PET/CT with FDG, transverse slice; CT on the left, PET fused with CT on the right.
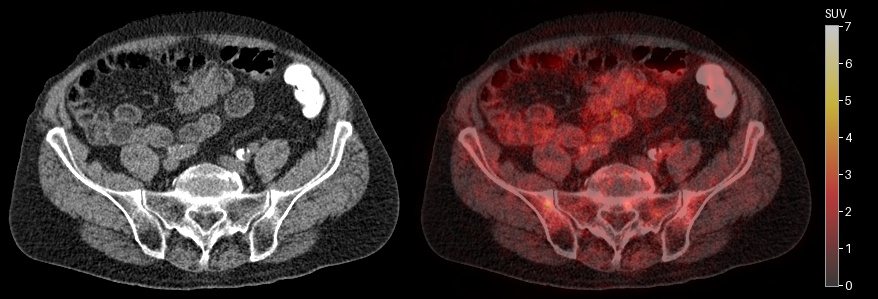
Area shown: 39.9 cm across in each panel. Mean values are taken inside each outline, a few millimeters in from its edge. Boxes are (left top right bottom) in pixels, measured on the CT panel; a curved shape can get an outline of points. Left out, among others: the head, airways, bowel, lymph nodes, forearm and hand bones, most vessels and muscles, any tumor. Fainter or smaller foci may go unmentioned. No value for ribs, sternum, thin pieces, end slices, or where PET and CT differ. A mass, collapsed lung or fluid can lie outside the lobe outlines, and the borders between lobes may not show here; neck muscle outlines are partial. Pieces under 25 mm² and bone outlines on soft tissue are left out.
The slice passes through the pelvis.
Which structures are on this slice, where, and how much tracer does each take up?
Left iliac artery: (237 143 259 159). The right iliac artery is at (166 145 196 157), SUVmean about 1.6. Left iliac vein (221 157 246 174): SUVmean about 1.4. Right iliac vein: (163 157 177 171). Left deep back muscles (214 242 243 268): SUVmean about 1.2. Right deep back muscles, (169 240 197 267), SUVmean about 1.0. The left gluteus maximus is at (278 231 319 257), SUVmean about 0.6. Right gluteus maximus, (77 225 140 262), SUVmean about 0.7. The left gluteus medius is at (284 145 366 233), SUVmean about 0.7. Right gluteus medius outline 43,154 56,161 78,188 122,214 126,227 115,230 53,204 44,194 38,176 38,161: SUVmean about 0.7. The left iliacus is at outline 327,125 333,128 333,147 326,164 297,184 280,187 278,180 314,147, SUVmean about 0.9. Left psoas, (254 140 288 177), SUVmean about 1.2. The right iliopsoas is at (70 138 157 188), SUVmean about 1.3. Left ilium, outline 338,118 348,121 351,126 339,164 330,176 294,201 277,229 274,250 262,259 250,261 249,234 254,223 270,207 270,191 290,191 302,186 327,164 334,147, SUVmean about 1.4. Right ilium outline 55,126 62,126 72,156 87,177 118,191 139,189 140,204 162,231 165,240 162,257 146,253 135,239 124,212 105,194 84,184 64,164 47,140 47,134: SUVmean about 1.6. The sacrum is at (143 188 268 262), SUVmean about 1.6. The vertebra is at outline 204,163 217,166 230,174 236,172 240,185 233,176 226,179 216,174 181,177 186,169.